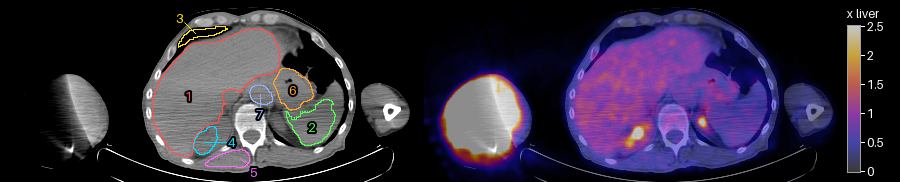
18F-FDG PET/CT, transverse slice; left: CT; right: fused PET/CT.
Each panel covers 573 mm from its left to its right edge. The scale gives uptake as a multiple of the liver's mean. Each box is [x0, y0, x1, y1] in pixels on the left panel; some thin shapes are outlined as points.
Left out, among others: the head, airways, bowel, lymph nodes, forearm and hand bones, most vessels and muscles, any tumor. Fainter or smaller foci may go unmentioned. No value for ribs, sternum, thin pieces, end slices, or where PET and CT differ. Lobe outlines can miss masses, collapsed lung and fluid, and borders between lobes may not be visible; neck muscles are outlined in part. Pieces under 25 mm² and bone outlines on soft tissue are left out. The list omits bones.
Lower chest and upper abdomen.
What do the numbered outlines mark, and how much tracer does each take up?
1: liver, here 1.0 times the whole liver's mean
2: spleen, mean uptake 0.7 times the liver's
3: right middle lobe
4: right kidney, mean uptake 1.7 times the liver's
5: right deep back muscles, mean uptake 0.6 times the liver's
6: stomach, mean uptake 0.8 times the liver's
7: aorta, mean uptake 0.8 times the liver's
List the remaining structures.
Left kidney: [276, 120, 286, 132]
Left lower lobe: outline 311,43 327,53 341,72 347,94 347,109 342,123 346,110 344,89 334,76 331,75 331,78 321,70 311,69 313,67 309,64 309,54 301,50 and [275, 135, 286, 143] and [328, 132, 336, 141]; mean uptake 0.2 times the liver's
Right lower lobe: [173, 45, 184, 58]
Left upper lobe: [301, 32, 312, 45]
Inferior vena cava: [223, 90, 238, 102]
Left deep back muscles: [257, 146, 306, 164]; mean uptake 0.3 times the liver's
Increased uptake in or close to the left kidney lies at [276, 118, 282, 126]; peak above 2.5 times the liver's mean, the top of the scale. Increased uptake in or close to the right kidney lies at [205, 127, 220, 144]; peak above 2.5 times the liver's mean, the top of the scale.
Increased uptake at the level of the lower chest or upper abdomen, 26 cm right of the midline covers [20, 77, 96, 155] (peak above 2.5 times the liver's mean, the top of the scale).